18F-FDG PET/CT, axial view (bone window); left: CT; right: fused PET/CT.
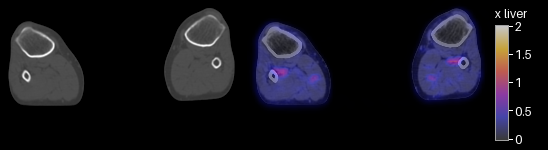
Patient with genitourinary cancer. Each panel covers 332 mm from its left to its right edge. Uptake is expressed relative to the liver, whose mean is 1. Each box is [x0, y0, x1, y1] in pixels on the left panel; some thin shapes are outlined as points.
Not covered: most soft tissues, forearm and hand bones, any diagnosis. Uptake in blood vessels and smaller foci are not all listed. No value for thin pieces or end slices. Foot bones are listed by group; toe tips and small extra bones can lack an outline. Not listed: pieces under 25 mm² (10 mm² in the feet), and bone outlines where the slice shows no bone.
The slice passes through the lower legs.
The left fibula is at [211, 57, 221, 68]. Right fibula at [22, 70, 30, 82]. Left tibia, [184, 14, 224, 47], mean uptake 0.1 times the liver's. The right tibia is at [15, 26, 54, 58], mean uptake 0.1 times the liver's.